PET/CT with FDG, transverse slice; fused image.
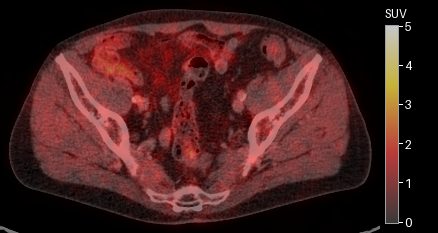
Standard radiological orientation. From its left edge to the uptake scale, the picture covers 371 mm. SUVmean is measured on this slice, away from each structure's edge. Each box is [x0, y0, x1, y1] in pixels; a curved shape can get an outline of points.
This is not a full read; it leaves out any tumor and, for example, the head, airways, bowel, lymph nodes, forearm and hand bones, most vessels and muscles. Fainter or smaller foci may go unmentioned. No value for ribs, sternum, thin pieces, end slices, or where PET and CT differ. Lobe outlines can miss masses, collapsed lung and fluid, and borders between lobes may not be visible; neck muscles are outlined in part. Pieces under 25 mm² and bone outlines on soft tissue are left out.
Pelvic level.
The left external iliac artery is at [238, 89, 245, 99]. The right external iliac artery is at [132, 95, 140, 102]. The left external iliac vein is at [233, 98, 243, 111]. Right external iliac vein: [138, 98, 148, 109]. Left gluteus maximus, outline 335,141 339,141 342,151 339,165 329,173 276,183 238,202 230,200 233,190 273,167 300,160, SUVmean 0.7. The right gluteus maximus is at outline 36,144 79,163 134,181 149,202 136,202 114,189 52,176 39,163, SUVmean 0.7. Left gluteus medius, [272, 78, 345, 159], SUVmean 1.0. Right gluteus medius, [32, 81, 108, 159], SUVmean 1.1. Left gluteus minimus, outline 321,67 328,70 331,79 319,102 289,128 281,129 284,121 306,100 312,89 313,75, SUVmean 1.0. The right gluteus minimus is at outline 53,69 60,73 68,96 97,130 97,139 82,129 56,99 50,82, SUVmean 1.0. The left iliopsoas is at [246, 53, 311, 111], SUVmean 0.8. Right iliopsoas, [73, 60, 131, 111], SUVmean 0.9. The left ilium is at outline 316,55 322,59 312,75 308,96 280,124 271,142 244,174 253,118 277,103 289,91 298,73, SUVmean 1.2. The right ilium is at outline 61,53 78,73 89,94 122,118 128,133 129,152 134,158 134,171 107,145 95,124 72,99 66,77 56,62, SUVmean 1.2. Sacrum [147, 186, 228, 211]: SUVmean 0.7.